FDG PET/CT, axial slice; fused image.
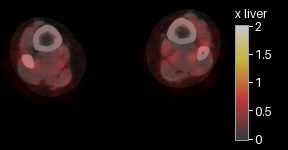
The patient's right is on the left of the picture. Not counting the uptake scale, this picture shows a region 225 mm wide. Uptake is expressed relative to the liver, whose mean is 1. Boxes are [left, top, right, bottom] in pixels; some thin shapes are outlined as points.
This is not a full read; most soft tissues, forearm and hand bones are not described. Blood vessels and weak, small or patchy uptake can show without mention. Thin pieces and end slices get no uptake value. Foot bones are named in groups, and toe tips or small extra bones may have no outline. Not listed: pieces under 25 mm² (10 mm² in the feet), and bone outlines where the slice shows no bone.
The slice passes through the lower legs.
Structures:
Left fibula: [197, 46, 208, 59]
Right fibula: [22, 54, 33, 67]
Left tibia: [167, 18, 195, 43]; about 0.1 x liver
Right tibia: [33, 25, 61, 51]; about 0.1 x liver